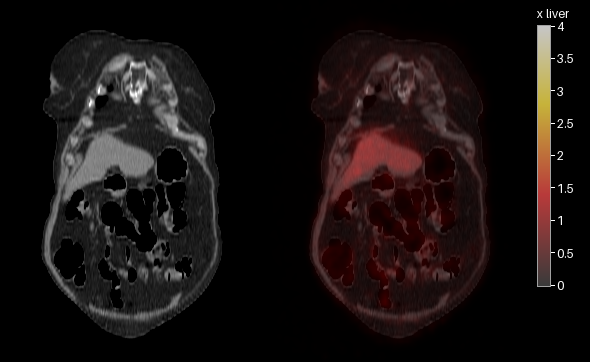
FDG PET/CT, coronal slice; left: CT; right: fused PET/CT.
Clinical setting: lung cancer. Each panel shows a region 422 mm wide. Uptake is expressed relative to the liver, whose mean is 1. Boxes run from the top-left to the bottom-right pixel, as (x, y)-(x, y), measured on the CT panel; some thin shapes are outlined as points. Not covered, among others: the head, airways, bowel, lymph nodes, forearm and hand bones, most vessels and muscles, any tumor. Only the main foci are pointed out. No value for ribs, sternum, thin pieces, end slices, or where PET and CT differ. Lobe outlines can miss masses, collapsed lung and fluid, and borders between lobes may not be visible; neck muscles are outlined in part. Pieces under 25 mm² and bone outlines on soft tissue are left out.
The plane lies in the front part of the trunk.
[{"structure": "liver", "location": "outline (102, 134) (112, 134) (118, 140) (122, 140) (123, 144) (129, 144) (130, 147) (138, 147) (139, 150) (146, 150) (154, 159) (153, 164) (150, 165) (145, 174) (123, 174) (118, 164) (110, 164) (101, 180) (92, 180) (91, 183) (85, 183) (84, 186) (73, 189) (71, 196) (64, 202) (63, 197) (67, 184) (72, 180) (80, 165) (83, 164) (83, 159) (86, 158) (86, 150) (91, 140) (94, 140) (95, 137) (101, 137)", "uptake": "mean uptake on this slice 0.8 times the whole liver's mean"}, {"structure": "right middle lobe", "location": "(97, 97)-(104, 102)"}, {"structure": "stomach", "location": "(155, 147)-(188, 180) and (115, 190)-(118, 196)", "uptake": "mean uptake 0.2 times the liver's"}, {"structure": "sternum", "location": "(129, 62)-(147, 102)"}, {"structure": "right ribs", "location": "(97, 87)-(98, 93) and (88, 100)-(90, 105)"}]